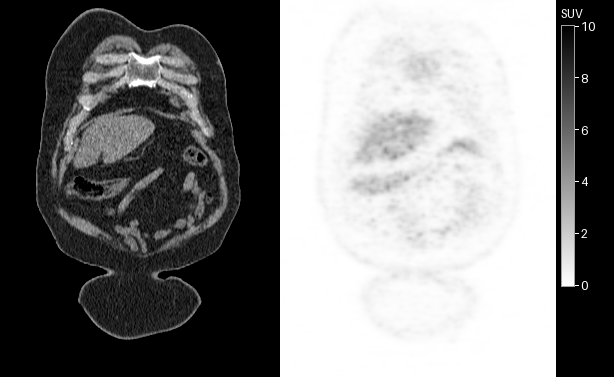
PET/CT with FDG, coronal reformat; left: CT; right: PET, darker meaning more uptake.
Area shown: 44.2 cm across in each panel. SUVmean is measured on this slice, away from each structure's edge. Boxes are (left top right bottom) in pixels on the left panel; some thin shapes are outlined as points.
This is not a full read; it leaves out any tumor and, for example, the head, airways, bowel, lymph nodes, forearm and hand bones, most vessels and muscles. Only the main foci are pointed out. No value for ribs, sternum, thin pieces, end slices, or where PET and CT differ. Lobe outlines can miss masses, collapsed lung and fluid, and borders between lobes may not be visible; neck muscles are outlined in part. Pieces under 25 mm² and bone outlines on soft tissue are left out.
The plane lies in the front part of the trunk.
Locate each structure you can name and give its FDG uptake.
The liver is at (73 114 154 168), SUVmean 2.4. The sternum is at (124 53 159 85).